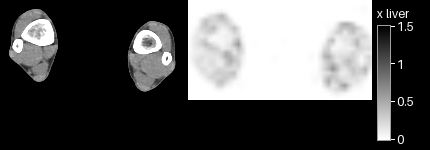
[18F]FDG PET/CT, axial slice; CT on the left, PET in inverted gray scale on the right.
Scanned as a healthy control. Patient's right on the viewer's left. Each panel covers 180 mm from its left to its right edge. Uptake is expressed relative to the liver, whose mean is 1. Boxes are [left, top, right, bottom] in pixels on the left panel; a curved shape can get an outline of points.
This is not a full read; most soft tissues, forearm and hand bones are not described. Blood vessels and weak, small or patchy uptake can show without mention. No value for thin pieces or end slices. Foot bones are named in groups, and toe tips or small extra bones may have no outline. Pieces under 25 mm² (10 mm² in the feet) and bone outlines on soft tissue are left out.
The slice passes through the lower legs.
On this slice:
Left fibula: [162, 52, 171, 65]
Right fibula: [13, 39, 22, 52]
Left tibia: [133, 30, 161, 54]; mean uptake 0.1 times the liver's
Right tibia: [21, 19, 53, 45]; mean uptake 0.1 times the liver's